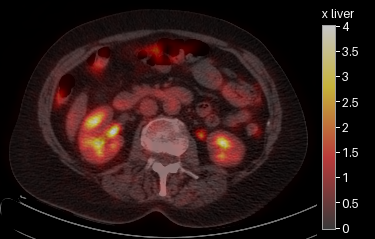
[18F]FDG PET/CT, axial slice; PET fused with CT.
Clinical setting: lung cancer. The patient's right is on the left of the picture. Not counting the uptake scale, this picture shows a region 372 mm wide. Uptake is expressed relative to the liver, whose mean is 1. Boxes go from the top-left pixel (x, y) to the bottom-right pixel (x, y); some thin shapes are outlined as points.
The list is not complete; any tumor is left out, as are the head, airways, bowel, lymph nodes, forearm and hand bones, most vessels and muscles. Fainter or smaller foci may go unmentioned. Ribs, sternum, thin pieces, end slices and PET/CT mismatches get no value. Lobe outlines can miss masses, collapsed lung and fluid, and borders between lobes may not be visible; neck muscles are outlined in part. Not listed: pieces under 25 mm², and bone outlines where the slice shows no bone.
The slice passes through the abdomen.
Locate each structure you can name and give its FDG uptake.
Outlined structures:
Left kidney: (207, 130) to (244, 165); mean uptake 1.5 times the liver's
Right kidney: (79, 106) to (124, 163); mean uptake 1.8 times the liver's
Liver: (66, 93) to (87, 141); here 0.8 times the whole liver's mean
Pancreas: (132, 84) to (157, 97)
Aorta: (163, 100) to (180, 114); mean uptake 0.9 times the liver's
Inferior vena cava: (140, 98) to (157, 114); mean uptake 0.8 times the liver's
Left deep back muscles: (168, 175) to (222, 206); mean uptake 0.3 times the liver's
Right deep back muscles: (104, 171) to (157, 201); mean uptake 0.3 times the liver's
Left psoas: (185, 141) to (197, 165)
Right psoas: (130, 132) to (141, 159)
Vertebrae (parts of two levels): (141, 118) to (176, 148) and (158, 138) to (187, 155) and (147, 159) to (152, 166) and outline (155, 164) (163, 167) (178, 164) (182, 169) (197, 177) (195, 178) (179, 169) (170, 171) (165, 175) (165, 194) (161, 195) (160, 175) (153, 169); mean uptake 0.8 times the liver's
Increased uptake in or close to the left kidney lies at (216, 137) to (229, 149); peak uptake 3.8 times the liver's mean. Increased uptake in or close to the right kidney lies at (85, 113) to (103, 128), (85, 137) to (105, 155) and (106, 125) to (118, 137); brightest of these: peak above 4 times the liver's mean, the top of the scale.